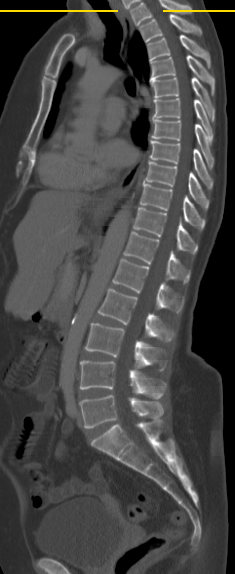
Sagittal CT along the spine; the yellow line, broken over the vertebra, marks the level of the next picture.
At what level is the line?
Level: T1.
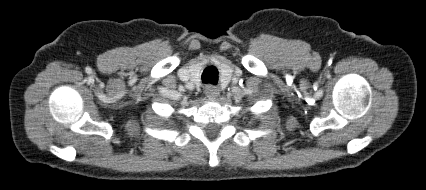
CT, axial slice, soft-tissue window.
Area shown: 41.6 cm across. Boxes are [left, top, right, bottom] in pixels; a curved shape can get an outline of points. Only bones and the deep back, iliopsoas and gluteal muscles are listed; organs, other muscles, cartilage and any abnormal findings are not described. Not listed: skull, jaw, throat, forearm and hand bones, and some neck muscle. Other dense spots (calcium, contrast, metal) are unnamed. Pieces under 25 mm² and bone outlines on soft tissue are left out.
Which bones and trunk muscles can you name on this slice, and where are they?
| Structure | Location |
|---|---|
| T1 vertebra | [194, 103, 227, 122] and [196, 135, 229, 165] |
| part of T2 | [233, 133, 247, 145] and [176, 133, 190, 145] and [221, 126, 233, 134] and [190, 126, 203, 134] |
| left 1st rib | [246, 99, 270, 114] |
| left 2nd rib | [243, 130, 269, 139] |
| right 1st rib | [151, 103, 191, 116] |
| right 2nd rib | [145, 129, 179, 140] |
| left clavicle | [242, 55, 267, 76] |
| right clavicle | [150, 56, 178, 79] |
| left humerus | [332, 73, 371, 121] |
| right humerus | [49, 86, 84, 126] |
| left scapula | [310, 107, 349, 135] and [347, 136, 370, 152] |
| right scapula | [67, 109, 111, 138] and [51, 146, 75, 160] |
| left deep back muscles | [219, 143, 244, 163] |
| right deep back muscles | [179, 141, 206, 162] |